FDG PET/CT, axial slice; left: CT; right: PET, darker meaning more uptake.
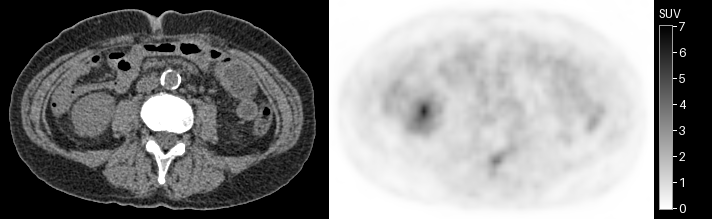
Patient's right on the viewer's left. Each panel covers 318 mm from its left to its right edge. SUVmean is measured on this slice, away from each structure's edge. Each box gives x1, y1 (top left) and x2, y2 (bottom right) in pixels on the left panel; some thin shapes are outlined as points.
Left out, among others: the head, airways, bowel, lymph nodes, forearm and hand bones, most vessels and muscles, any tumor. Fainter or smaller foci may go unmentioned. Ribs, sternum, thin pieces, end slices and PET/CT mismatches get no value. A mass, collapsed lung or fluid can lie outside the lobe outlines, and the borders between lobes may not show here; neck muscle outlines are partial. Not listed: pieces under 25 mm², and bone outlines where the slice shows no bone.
Abdominal level.
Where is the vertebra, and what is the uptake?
At x1=141 y1=93 x2=192 y2=132 and outline 149,141 157,145 162,155 171,152 176,145 183,144 183,152 169,162 163,183 158,180 159,167 155,155 147,151 146,145; SUVmean about 1.6.
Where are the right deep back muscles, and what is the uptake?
At x1=106 y1=150 x2=154 y2=192; SUVmean about 0.9.
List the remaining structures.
Left psoas: x1=195 y1=101 x2=215 y2=141; SUVmean about 1.0
Right psoas: x1=112 y1=98 x2=140 y2=134; SUVmean about 1.0
Right kidney: x1=72 y1=93 x2=114 y2=135; SUVmean about 3.1
Left deep back muscles: x1=172 y1=153 x2=221 y2=195; SUVmean about 1.0
Aorta: x1=161 y1=70 x2=180 y2=87; SUVmean about 1.8
Inferior vena cava: x1=136 y1=75 x2=158 y2=90; SUVmean about 1.8
On PET there is increased uptake at x1=90 y1=104 x2=99 y2=120, in or next to the right kidney (peak SUV 6.0 in this picture).